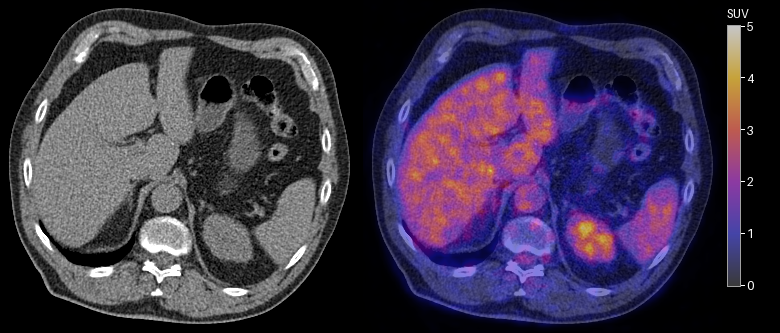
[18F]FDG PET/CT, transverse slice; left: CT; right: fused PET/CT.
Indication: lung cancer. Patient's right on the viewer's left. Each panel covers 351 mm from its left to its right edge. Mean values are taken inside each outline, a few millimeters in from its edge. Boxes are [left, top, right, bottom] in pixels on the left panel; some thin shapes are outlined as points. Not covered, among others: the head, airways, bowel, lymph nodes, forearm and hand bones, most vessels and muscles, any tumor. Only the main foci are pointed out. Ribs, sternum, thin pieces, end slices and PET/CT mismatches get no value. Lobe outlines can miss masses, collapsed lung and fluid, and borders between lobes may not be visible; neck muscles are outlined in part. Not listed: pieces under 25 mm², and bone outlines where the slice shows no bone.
Lower chest and upper abdomen.
Outlined structures:
- Left adrenal gland: [198, 199, 211, 210]
- Right adrenal gland: [125, 182, 136, 208]
- Left kidney: [203, 214, 251, 261]; SUVmean 3.0
- Liver: [32, 46, 194, 245]; SUVmean 2.5
- Right lower lobe: [63, 242, 131, 265]
- Spleen: [255, 179, 314, 262]; SUVmean 2.0
- Stomach: [194, 74, 236, 131] and [228, 114, 259, 171]; SUVmean 1.0
- Aorta: [151, 185, 182, 211]; SUVmean 2.0
- Inferior vena cava: [129, 163, 150, 179]; SUVmean 1.9
- Portal and splenic vein: [111, 140, 144, 151] and [255, 205, 262, 214]
- Left deep back muscles: [165, 276, 227, 311]; SUVmean 0.8
- Right deep back muscles: [80, 268, 151, 299]; SUVmean 0.8
- Vertebrae (parts of three levels): [158, 217, 185, 230] and [143, 240, 179, 253] and [145, 260, 153, 264] and [172, 265, 179, 268] and [143, 266, 179, 282] and [152, 289, 161, 295]
- Right ribs: [37, 100, 48, 122] and [25, 158, 31, 184] and [36, 225, 49, 247] and [88, 268, 113, 275]
- Left ribs: [322, 128, 329, 150] and [321, 178, 329, 202] and [287, 245, 305, 266] and [226, 288, 247, 294]
Increased uptake in or close to the left kidney lies at [217, 225, 227, 232]; peak SUV 4.5 in this picture.